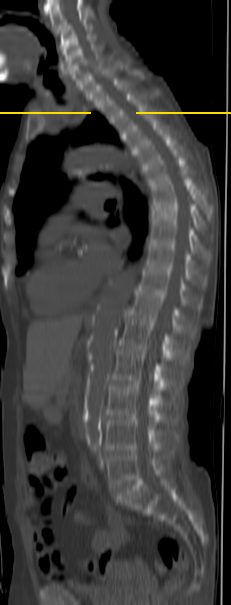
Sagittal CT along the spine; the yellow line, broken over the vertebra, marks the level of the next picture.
The line runs through the body of T2.
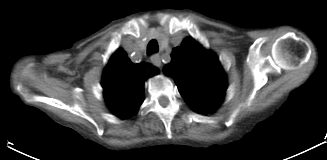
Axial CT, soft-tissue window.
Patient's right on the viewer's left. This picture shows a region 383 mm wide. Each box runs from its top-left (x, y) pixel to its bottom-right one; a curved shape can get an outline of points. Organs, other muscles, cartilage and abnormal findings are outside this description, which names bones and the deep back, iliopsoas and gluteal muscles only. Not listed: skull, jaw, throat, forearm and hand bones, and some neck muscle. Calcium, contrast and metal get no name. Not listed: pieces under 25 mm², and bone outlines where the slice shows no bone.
[{"structure": "T2", "location": "(148, 76) to (172, 95)"}, {"structure": "part of T3", "location": "outline (169, 92) (179, 103) (169, 122) (170, 136) (156, 112) (151, 110) (141, 114) (155, 96) (158, 104) (166, 108) (170, 100) (165, 93)"}, {"structure": "part of T4", "location": "(184, 116) to (191, 122)"}, {"structure": "left rib 1", "location": "(189, 26) to (206, 47)"}, {"structure": "left rib 2", "location": "(220, 56) to (229, 70)"}, {"structure": "left rib 3", "location": "(226, 86) to (232, 100)"}, {"structure": "left rib 4", "location": "(187, 111) to (210, 120)"}, {"structure": "right rib 1", "location": "(103, 42) to (117, 63)"}, {"structure": "right rib 2", "location": "(94, 86) to (102, 99)"}, {"structure": "right rib 3", "location": "(105, 115) to (119, 122) and (144, 96) to (148, 104)"}, {"structure": "sternum", "location": "(162, 15) to (169, 23) and (138, 19) to (144, 25)"}, {"structure": "left clavicle", "location": "(168, 17) to (184, 32)"}, {"structure": "right clavicle", "location": "(120, 19) to (139, 35)"}, {"structure": "left humerus", "location": "(271, 33) to (310, 68)"}, {"structure": "left scapula", "location": "outline (260, 38) (265, 38) (259, 48) (260, 52) (264, 56) (271, 55) (279, 70) (267, 73) (267, 80) (256, 91) (253, 104) (240, 110) (233, 122) (227, 124) (233, 110) (249, 97) (254, 86) (247, 59) (252, 45)"}, {"structure": "right scapula", "location": "outline (18, 84) (21, 85) (21, 91) (29, 96) (51, 96) (67, 105) (74, 102) (71, 92) (73, 89) (82, 89) (80, 92) (85, 103) (83, 110) (101, 129) (101, 134) (91, 122) (66, 109) (41, 101) (29, 101) (18, 89)"}, {"structure": "left paraspinal muscles", "location": "(172, 113) to (189, 133)"}, {"structure": "right paraspinal muscles", "location": "(141, 113) to (163, 135)"}]